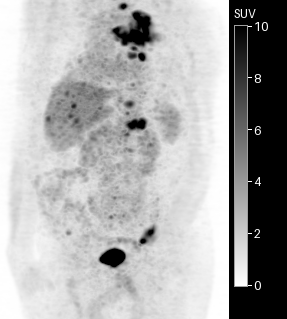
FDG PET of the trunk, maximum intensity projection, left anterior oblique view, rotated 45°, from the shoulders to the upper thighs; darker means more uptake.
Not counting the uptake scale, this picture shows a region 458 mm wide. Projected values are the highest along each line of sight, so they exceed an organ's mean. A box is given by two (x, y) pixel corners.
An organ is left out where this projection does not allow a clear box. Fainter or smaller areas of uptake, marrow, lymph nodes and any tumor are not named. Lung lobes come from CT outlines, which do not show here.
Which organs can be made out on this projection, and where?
Visible uptake, head to foot:
- Liver: (40, 68)-(120, 155); projected value about SUV 4.1
- Spleen: (148, 94)-(180, 146); projected value about SUV 2.9
- Right kidney: (76, 120)-(115, 170); peak SUV 5.6 in this picture
- Left kidney: (131, 128)-(160, 179); peak SUV 6.1 in this picture
- Urinary bladder: (96, 246)-(127, 269); peak over SUV 10, where the scale ends
Increased uptake in the chest, left of the midline covers (109, 10)-(157, 51) (peak over SUV 10, where the scale ends). Focal uptake over the spine, at (123, 117)-(147, 137): peak over SUV 10, where the scale ends. There is a focus of increased uptake in the lower neck or upper chest, left of the midline (peak over SUV 10, where the scale ends), at (117, 2)-(128, 10). Focal uptake in the chest, left of the midline, at (137, 51)-(146, 62): peak over SUV 10, where the scale ends. A focus of increased uptake lies over the spine, at (126, 51)-(137, 60); peak SUV 8.8 in this picture. A focus of increased uptake lies over the liver, at (71, 102)-(77, 108); peak SUV 8.8 in this picture. At the edge of a vertebra, degenerative change or muscle can take up FDG; infection, inflammation or a tumor can look the same.
Further increased uptake at (138, 225)-(156, 244) (peak over SUV 10, where the scale ends) lies outside the named organs, though on this projection it may overlap them.